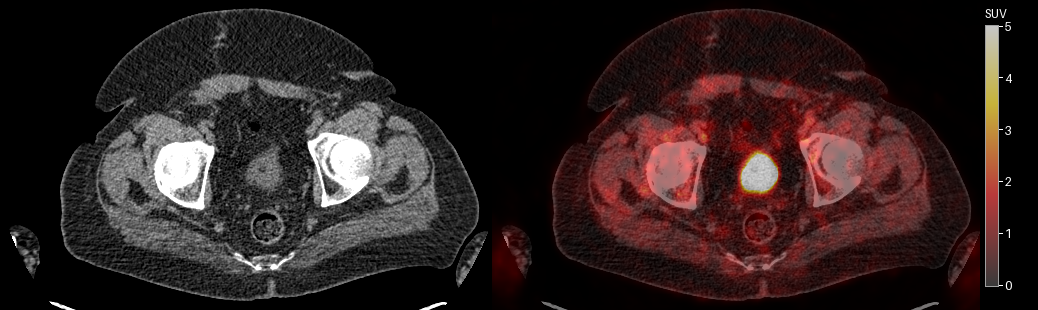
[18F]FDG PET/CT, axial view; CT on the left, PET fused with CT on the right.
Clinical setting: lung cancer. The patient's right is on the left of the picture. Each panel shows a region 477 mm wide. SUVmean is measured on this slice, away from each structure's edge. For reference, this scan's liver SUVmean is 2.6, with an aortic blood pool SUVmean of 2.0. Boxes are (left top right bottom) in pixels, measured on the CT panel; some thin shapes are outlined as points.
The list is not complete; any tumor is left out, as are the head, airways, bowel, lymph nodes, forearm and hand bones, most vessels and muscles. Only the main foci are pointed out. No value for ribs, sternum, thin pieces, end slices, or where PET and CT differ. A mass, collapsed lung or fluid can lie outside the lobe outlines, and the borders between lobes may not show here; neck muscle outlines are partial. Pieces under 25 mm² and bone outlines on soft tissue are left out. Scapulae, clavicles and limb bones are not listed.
The slice passes through the pelvis.
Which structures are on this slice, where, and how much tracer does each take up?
Structures:
Left iliac artery: (314 114 324 123)
Right iliac artery: (197 123 206 131)
Left iliac vein: (307 121 316 134)
Right iliac vein: (205 129 213 142)
Left gluteus maximus: (296 197 433 265); SUVmean 0.7
Right gluteus maximus: (114 215 235 270); SUVmean 0.7
Left gluteus medius: (388 157 420 202)
Right gluteus medius: (100 157 143 213); SUVmean 1.1
Left gluteus minimus: (374 144 400 186); SUVmean 0.9
Right gluteus minimus: (131 158 163 200); SUVmean 1.4
Left iliopsoas: (327 109 375 133); SUVmean 0.9
Right iliopsoas: (145 115 200 140); SUVmean 1.1
Left hip bone: (308 133 368 207); SUVmean 1.1
Right hip bone: (154 140 213 208); SUVmean 1.1
Sacrum: (235 252 293 270); SUVmean 0.8
There is increased uptake at (249 154 285 191) (peak above SUV 5, the top of the scale).